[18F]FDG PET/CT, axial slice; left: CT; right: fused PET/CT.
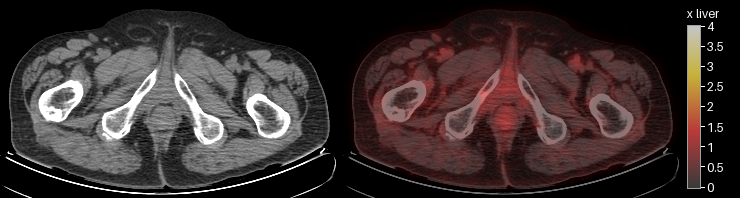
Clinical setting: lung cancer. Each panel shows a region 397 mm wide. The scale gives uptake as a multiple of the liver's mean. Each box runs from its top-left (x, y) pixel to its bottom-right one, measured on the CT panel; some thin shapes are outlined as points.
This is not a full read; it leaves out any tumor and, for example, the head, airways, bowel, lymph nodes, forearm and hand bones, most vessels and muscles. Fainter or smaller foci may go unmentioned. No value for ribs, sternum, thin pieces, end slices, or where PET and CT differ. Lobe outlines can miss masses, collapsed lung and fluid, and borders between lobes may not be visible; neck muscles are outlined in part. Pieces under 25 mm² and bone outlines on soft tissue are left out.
Pelvic level.
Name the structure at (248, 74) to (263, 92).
Left iliopsoas, mean uptake 0.4 times the liver's.
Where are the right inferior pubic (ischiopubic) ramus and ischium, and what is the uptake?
Outline (153, 71) (156, 71) (155, 80) (132, 112) (128, 131) (119, 138) (108, 139) (103, 134) (103, 115) (126, 104); mean uptake 0.3 times the liver's.
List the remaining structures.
Left inferior pubic (ischiopubic) ramus and ischium: outline (175, 73) (185, 82) (199, 108) (221, 122) (222, 134) (212, 143) (204, 144) (197, 138) (193, 119) (175, 85); mean uptake 0.2 times the liver's
Right femur: (38, 80) to (82, 121); mean uptake 0.3 times the liver's
Left femur: (246, 93) to (290, 137); mean uptake 0.2 times the liver's
Right iliopsoas: (72, 64) to (85, 80)
Left gluteus maximus: (184, 139) to (278, 172); mean uptake 0.3 times the liver's
Right gluteus maximus: (36, 125) to (139, 171); mean uptake 0.4 times the liver's